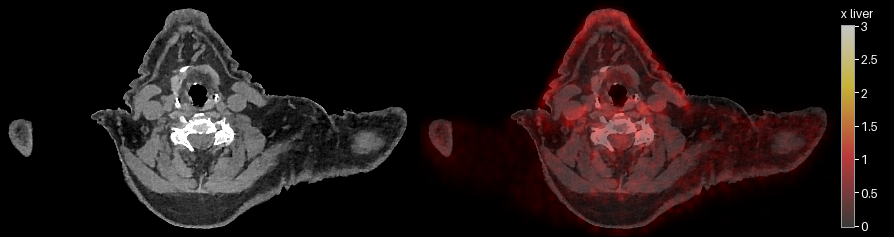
18F-FDG PET/CT, axial slice; CT on the left, PET fused with CT on the right.
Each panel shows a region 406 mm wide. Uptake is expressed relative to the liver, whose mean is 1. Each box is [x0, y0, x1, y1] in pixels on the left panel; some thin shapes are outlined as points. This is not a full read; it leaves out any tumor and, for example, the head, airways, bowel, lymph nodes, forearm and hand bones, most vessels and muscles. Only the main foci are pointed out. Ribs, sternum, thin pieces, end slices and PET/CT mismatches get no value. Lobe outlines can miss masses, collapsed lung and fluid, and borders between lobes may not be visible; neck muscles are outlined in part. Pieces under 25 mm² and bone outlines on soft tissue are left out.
The slice passes through the middle of the neck.
[{"structure": "left deep back muscles (part)", "location": "[217, 164, 227, 173]"}, {"structure": "cervical vertebrae (parts of two levels)", "location": "outline 182,116 188,122 194,119 210,119 211,122 225,119 224,123 228,126 222,127 217,123 213,132 188,133 185,138 193,148 191,150 171,140 172,127 186,126 180,121 and [215, 127, 233, 135] and [214, 131, 233, 144]", "uptake": "mean uptake 0.5 times the liver's"}]